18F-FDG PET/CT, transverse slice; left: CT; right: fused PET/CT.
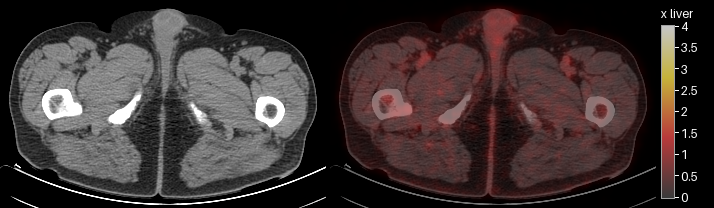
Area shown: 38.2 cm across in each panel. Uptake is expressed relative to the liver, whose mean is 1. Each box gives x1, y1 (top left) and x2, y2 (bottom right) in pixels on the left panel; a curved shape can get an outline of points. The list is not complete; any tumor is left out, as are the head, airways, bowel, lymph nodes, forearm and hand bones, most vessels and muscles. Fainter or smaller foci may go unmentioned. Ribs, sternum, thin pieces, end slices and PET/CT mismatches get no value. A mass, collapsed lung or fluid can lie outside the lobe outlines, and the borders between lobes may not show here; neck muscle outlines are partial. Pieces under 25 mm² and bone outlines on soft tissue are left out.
The slice passes through the pelvis.
Anatomy and uptake:
Left gluteus maximus: x1=183 y1=135 x2=276 y2=184; mean uptake 0.3 times the liver's
Right gluteus maximus: x1=48 y1=134 x2=138 y2=179; mean uptake 0.3 times the liver's
Left ischium: x1=191 y1=104 x2=205 y2=122
Right ischium: outline 136,95 139,95 139,98 129,116 120,124 110,122 109,117 117,110 125,107
Left femur: x1=255 y1=96 x2=284 y2=127; mean uptake 0.5 times the liver's
Right femur: x1=42 y1=88 x2=81 y2=119; mean uptake 0.6 times the liver's